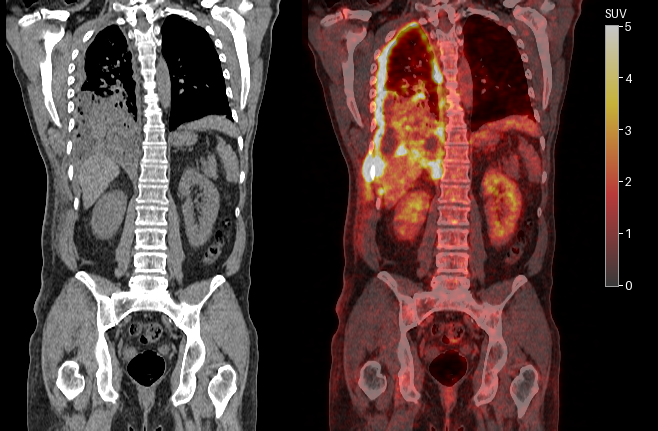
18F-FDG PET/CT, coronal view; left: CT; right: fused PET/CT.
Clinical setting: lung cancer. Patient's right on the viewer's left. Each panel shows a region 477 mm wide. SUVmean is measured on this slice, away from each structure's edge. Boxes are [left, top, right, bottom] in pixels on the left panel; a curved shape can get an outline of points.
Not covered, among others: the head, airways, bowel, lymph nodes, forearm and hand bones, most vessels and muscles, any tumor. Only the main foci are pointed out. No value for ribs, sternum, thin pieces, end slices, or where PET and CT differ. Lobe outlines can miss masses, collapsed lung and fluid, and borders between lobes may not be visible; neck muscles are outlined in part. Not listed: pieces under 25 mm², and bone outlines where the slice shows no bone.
The plane lies in the back part of the trunk.
Outlined structures:
Left kidney: [178, 169, 218, 244]; SUVmean about 2.2, similar to the liver
Right kidney: [90, 189, 126, 239]; SUVmean about 2.3, similar to the liver
Liver: [77, 154, 119, 207] and [178, 116, 235, 136]; SUVmean about 2.1
Left lower lobe: [161, 26, 232, 130]; SUVmean about 0.6, well below the liver
Right lower lobe: [118, 71, 136, 121] and outline 114,81 115,85 113,83 108,88 112,92 112,95 97,96 93,93 93,100 91,102 93,92 99,90 100,88 109,86 and [78, 107, 82, 113] and [119, 101, 121, 108] and [76, 133, 79, 138] and [115, 90, 117, 93] and [76, 122, 77, 128] and [114, 103, 116, 106]
Left upper lobe: outline 169,15 177,15 180,19 191,22 205,30 214,51 209,50 197,40 185,40 193,39 193,35 188,33 185,35 168,25 162,25
Right upper lobe: [80, 24, 130, 91] and [76, 92, 79, 95]; SUVmean about 1.1 outside the foci, below the liver
Pancreas: [202, 161, 216, 179]; SUVmean about 1.0, below the liver
Spleen: [216, 139, 238, 183]; SUVmean about 1.2, below the liver
Stomach: [170, 131, 196, 147]; SUVmean about 1.7, below the liver
Aorta: [155, 58, 171, 110]; SUVmean about 1.4, below the liver
Right deep back muscles: [118, 0, 122, 1]
Right gluteus maximus: [65, 422, 78, 430]
Left gluteus medius: [206, 283, 246, 364]; SUVmean about 0.5
Right gluteus medius: [46, 277, 91, 370]; SUVmean about 0.5
Left gluteus minimus: [203, 326, 219, 361]; SUVmean about 0.6
Right gluteus minimus: [76, 350, 85, 357]
Left psoas: [167, 197, 182, 278]; SUVmean about 0.6
Left iliacus: [183, 283, 205, 301]; SUVmean about 0.6
Right psoas: [115, 195, 134, 274]; SUVmean about 0.8
Right iliopsoas: [94, 275, 111, 289]
Left ilium, acetabulum and ischium: outline 215,275 222,275 224,280 208,296 198,313 199,336 205,349 203,363 194,373 194,389 189,400 173,406 171,397 180,383 181,365 187,342 187,335 178,327 184,305 194,305 200,302 208,293; SUVmean about 0.9
Right ilium and ischium: outline 77,272 84,272 88,275 93,281 95,289 110,300 111,319 114,325 105,329 102,334 110,358 111,387 117,394 114,402 103,400 98,393 98,384 96,383 98,364 95,357 96,341 98,340 98,326 96,325 98,305 92,292 75,276; SUVmean about 1.0
Sacrum: [111, 290, 183, 325]; SUVmean about 1.0
Left clavicle: [202, 0, 219, 6]
Right clavicle: [41, 9, 67, 21]; SUVmean about 0.7
Left femur: [208, 365, 235, 417]; SUVmean about 0.4
Right femur: [56, 362, 83, 400]; SUVmean about 0.4
Left humerus: [237, 0, 251, 14]
Left scapula: outline 213,4 233,7 243,19 249,83 242,108 241,67 234,39 224,23 214,20 211,14; SUVmean about 0.7
Right scapula: outline 60,28 63,30 63,35 53,45 50,52 50,95 58,118 57,125 46,108 40,62 45,59 42,32 45,30 59,32 and [20, 11, 40, 27]; SUVmean about 0.7
Vertebrae (parts of 18 levels): [129, 0, 137, 5] and [139, 0, 146, 3] and [154, 0, 163, 3] and [112, 2, 136, 16] and [141, 4, 152, 14] and [147, 9, 160, 21] and [127, 17, 135, 25] and [134, 28, 156, 42] and [138, 43, 155, 57] and [139, 58, 155, 70] and [142, 71, 154, 83] and [145, 86, 155, 96] and [145, 99, 158, 111] and [145, 112, 163, 126] and [143, 129, 165, 143] and [142, 146, 166, 162] and [139, 165, 166, 181] and [136, 184, 167, 203] and [134, 206, 167, 224] and [134, 229, 165, 248] and [133, 253, 165, 273] and [129, 275, 166, 293]; SUVmean about 1.5
Right ribs: [118, 17, 122, 23] and [129, 30, 132, 38] and [84, 32, 91, 40] and [73, 51, 77, 59] and [69, 64, 73, 72] and [68, 77, 73, 85] and [68, 90, 72, 98] and [68, 101, 72, 111] and [69, 120, 73, 130] and [67, 142, 70, 153] and [69, 167, 72, 179] and [74, 197, 77, 207]
Left ribs: outline 167,7 169,9 174,9 175,11 179,11 181,9 182,11 191,13 194,17 194,20 188,16 178,14 177,12 162,16 162,11 164,11 and [154, 26, 158, 35] and [206, 26, 212, 33] and [215, 39, 220, 48] and [219, 54, 224, 61] and [223, 69, 227, 78] and [226, 88, 230, 96] and [231, 111, 236, 121] and [238, 137, 241, 149] and [240, 172, 243, 183] and [235, 208, 238, 215]
An area of increased uptake lies in the chest, right of the midline, next to the right upper lobe, covering [60, 22, 116, 181]; peak over SUV 5, where the scale ends. A focus of increased uptake lies in the chest, right of the midline, next to the right upper lobe and the right lower lobe, at [129, 58, 140, 83]; peak over SUV 5, where the scale ends. A focus of increased uptake lies in the lower chest or upper abdomen, right of the midline, at [131, 120, 141, 140]; peak over SUV 5, where the scale ends. Focal uptake in the chest, right of the midline, next to the right lower lobe, at [109, 92, 122, 100]: peak over SUV 5, where the scale ends. There is a focus of increased uptake in the chest, right of the midline, next to the right lower lobe (peak SUV 4.5 in this picture), at [137, 99, 142, 108]. Focal uptake in the right upper lobe, at [120, 34, 124, 38]: peak SUV 4.2 in this picture.
Further areas of uptake in the abdomen or pelvis: [124, 159, 139, 177], [94, 144, 104, 155], [110, 150, 117, 158], [119, 159, 122, 166] and [77, 189, 81, 192]; highest among them: peak over SUV 5, where the scale ends.